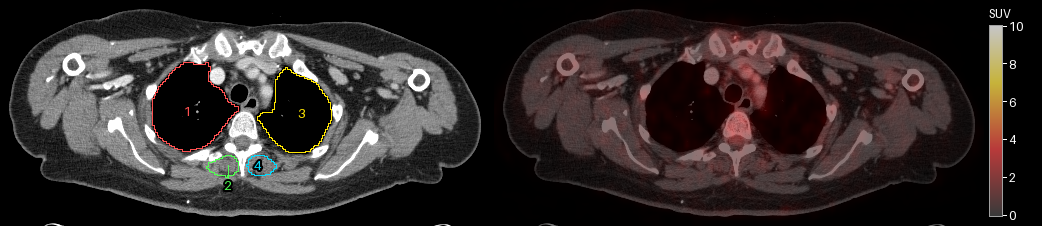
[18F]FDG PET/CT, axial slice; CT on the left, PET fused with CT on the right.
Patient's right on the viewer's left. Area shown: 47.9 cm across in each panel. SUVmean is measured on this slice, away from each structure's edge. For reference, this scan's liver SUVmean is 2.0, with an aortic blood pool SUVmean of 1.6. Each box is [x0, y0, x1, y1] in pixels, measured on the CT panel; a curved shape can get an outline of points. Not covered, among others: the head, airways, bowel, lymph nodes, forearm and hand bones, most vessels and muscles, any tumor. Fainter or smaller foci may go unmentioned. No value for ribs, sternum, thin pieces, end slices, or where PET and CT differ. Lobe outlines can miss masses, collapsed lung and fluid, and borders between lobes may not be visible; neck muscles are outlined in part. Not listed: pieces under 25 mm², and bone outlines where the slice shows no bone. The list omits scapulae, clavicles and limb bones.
The slice passes through the chest.
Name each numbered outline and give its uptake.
1: right upper lobe, SUVmean 0.5, well below the liver
2: right deep back muscles, SUVmean 0.8
3: left upper lobe, SUVmean 0.5, well below the liver
4: left deep back muscles, SUVmean 0.7
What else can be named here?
Sternum: [233, 39, 266, 53]
Vertebrae (parts of two levels): [229, 112, 256, 138] and [226, 144, 234, 148] and [225, 146, 261, 175] and [209, 152, 221, 160]; SUVmean 2.2
Right ribs: [186, 47, 205, 63] and [146, 84, 156, 97] and [145, 126, 153, 141] and [186, 150, 210, 159]
Left ribs: [294, 59, 316, 80] and [332, 106, 341, 120] and [312, 146, 327, 157]